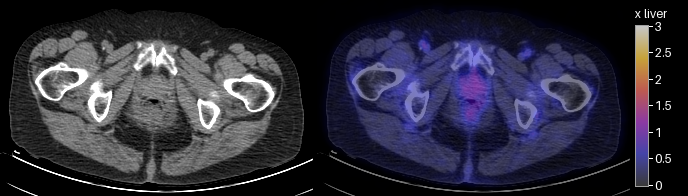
FDG PET/CT, axial view; left: CT; right: fused PET/CT.
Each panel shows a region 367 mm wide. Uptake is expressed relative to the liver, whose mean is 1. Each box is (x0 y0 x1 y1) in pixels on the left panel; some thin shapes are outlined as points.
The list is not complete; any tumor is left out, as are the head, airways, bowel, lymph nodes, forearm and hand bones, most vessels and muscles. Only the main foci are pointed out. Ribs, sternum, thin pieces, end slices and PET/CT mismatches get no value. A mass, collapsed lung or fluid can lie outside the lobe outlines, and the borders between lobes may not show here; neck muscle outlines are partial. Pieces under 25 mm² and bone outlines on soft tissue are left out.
Pelvic level.
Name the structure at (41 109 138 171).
Right gluteus maximus, mean uptake 0.3 times the liver's.
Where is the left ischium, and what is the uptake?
At (197 99 219 128); mean uptake 0.3 times the liver's.
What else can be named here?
Right femoral artery: (101 40 106 47)
Left iliopsoas: (217 55 242 72); mean uptake 0.3 times the liver's
Left femur: (224 75 273 111); mean uptake 0.1 times the liver's
Left gluteus maximus: (164 118 268 175); mean uptake 0.2 times the liver's
Left femoral artery: (208 49 214 55)
Left pubic bone: (157 48 176 74)
Right femur: (36 63 88 100); mean uptake 0.2 times the liver's
Right iliopsoas: (68 42 96 63); mean uptake 0.4 times the liver's
Right pubic bone: (134 45 155 69)
Right ischium: (88 89 111 121); mean uptake 0.4 times the liver's
Left femoral vein: (201 53 207 58)